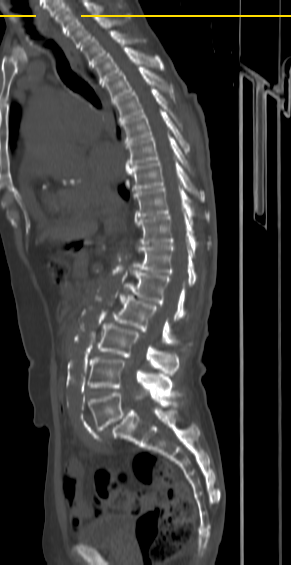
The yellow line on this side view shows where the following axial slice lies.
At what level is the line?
The slice is at T1.
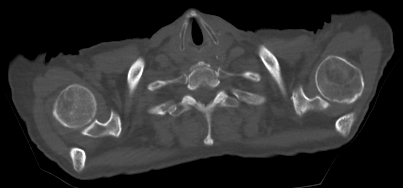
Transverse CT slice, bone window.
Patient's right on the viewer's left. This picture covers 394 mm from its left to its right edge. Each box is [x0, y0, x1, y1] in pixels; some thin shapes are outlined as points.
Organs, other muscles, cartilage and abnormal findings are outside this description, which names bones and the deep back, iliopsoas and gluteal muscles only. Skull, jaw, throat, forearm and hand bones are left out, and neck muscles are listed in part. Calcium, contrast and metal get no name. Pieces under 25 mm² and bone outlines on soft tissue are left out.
[{"structure": "part of C7", "location": "[190, 61, 209, 69]"}, {"structure": "T1 vertebra", "location": "[187, 69, 219, 89] and [188, 98, 219, 112]"}, {"structure": "part of T2", "location": "[170, 96, 194, 116] and [215, 91, 239, 107] and [205, 135, 211, 143]"}, {"structure": "left 1st rib", "location": "[242, 71, 260, 81]"}, {"structure": "left 2nd rib", "location": "[232, 89, 265, 103]"}, {"structure": "right 1st rib", "location": "[149, 80, 168, 90]"}, {"structure": "right 2nd rib", "location": "[150, 102, 173, 114]"}, {"structure": "left clavicle", "location": "outline 261,46 276,59 285,96 259,54"}, {"structure": "right clavicle", "location": "[127, 59, 143, 95]"}, {"structure": "left humerus", "location": "[315, 55, 363, 104]"}, {"structure": "right humerus", "location": "[52, 84, 96, 130]"}, {"structure": "left scapula", "location": "[292, 86, 331, 115] and [335, 111, 355, 134]"}, {"structure": "right scapula", "location": "[78, 110, 121, 137] and [69, 147, 85, 170]"}, {"structure": "left deep back muscles", "location": "[214, 109, 239, 138]"}, {"structure": "right deep back muscles", "location": "[175, 112, 203, 141]"}]